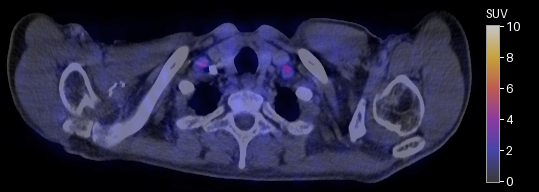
[18F]FDG PET/CT, axial view; PET fused with CT.
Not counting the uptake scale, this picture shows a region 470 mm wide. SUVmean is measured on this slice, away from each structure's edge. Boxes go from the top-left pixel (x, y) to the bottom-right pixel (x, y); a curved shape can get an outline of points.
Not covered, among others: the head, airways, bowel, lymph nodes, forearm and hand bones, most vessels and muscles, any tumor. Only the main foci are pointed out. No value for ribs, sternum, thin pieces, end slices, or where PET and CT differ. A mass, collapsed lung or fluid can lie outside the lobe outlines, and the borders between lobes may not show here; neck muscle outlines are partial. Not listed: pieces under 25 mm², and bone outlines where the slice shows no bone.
Level of the thoracic inlet.
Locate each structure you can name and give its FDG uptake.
Outlined structures:
Upper lobe of the left lung: (277, 89) to (296, 119)
Upper lobe of the right lung: (194, 85) to (217, 113)
Left lobe of the thyroid: (257, 49) to (270, 72)
Right lobe of the thyroid: (221, 42) to (243, 69)
Left paraspinal muscles: (249, 135) to (279, 164); mean SUV 1.1
Right paraspinal muscles: (206, 132) to (236, 159); mean SUV 1.0
Left clavicle: (297, 49) to (326, 83); mean SUV 0.6
Right clavicle: outline (184, 46) (188, 48) (186, 57) (160, 92) (142, 125) (113, 144) (94, 140) (91, 136) (94, 123) (106, 129) (131, 116) (171, 56); mean SUV 0.9
Left humerus: (372, 75) to (424, 137); mean SUV 0.5
Right humerus: (59, 63) to (97, 118); mean SUV 0.8
Left scapula: (393, 136) to (423, 158) and (349, 102) to (366, 141); mean SUV 0.7
Right scapula: (63, 117) to (93, 137) and (111, 89) to (118, 99); mean SUV 0.5
Vertebrae (parts of two levels): (228, 89) to (262, 110) and outline (252, 112) (262, 115) (280, 133) (255, 134) (245, 146) (243, 167) (240, 167) (237, 138) (225, 128) (206, 131) (204, 126) (231, 114) (234, 125) (240, 131) (248, 131) (255, 124); mean SUV 1.4
Right ribs: (180, 81) to (193, 94) and outline (222, 107) (224, 110) (221, 113) (214, 115) (197, 127) (181, 128) (177, 124) (181, 118) (189, 115) (207, 117)
Left ribs: (295, 88) to (311, 100) and outline (265, 103) (282, 119) (299, 120) (313, 127) (307, 133) (292, 133) (280, 121) (263, 111)
A focus of increased uptake lies in the lower neck or upper chest, left of the midline, at (284, 65) to (290, 72); SUV up to 3.8 here.